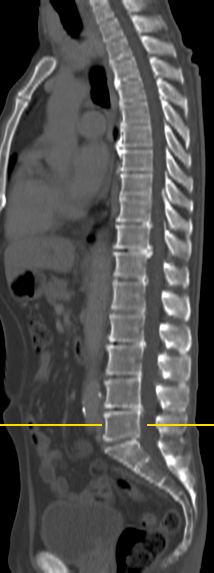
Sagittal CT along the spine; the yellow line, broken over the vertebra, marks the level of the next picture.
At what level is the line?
The line runs through the body of L5.
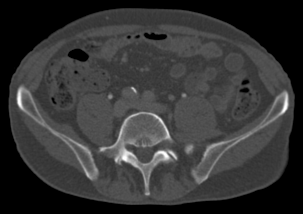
Axial CT, bone window.
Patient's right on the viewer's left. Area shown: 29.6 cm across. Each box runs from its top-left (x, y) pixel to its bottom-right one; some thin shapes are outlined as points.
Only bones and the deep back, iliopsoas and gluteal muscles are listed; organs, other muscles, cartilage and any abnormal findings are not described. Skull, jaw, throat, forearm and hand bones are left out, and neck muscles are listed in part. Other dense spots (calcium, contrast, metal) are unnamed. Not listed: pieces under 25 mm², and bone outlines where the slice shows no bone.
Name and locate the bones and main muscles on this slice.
L5 vertebra at outline (137, 112) (150, 112) (160, 117) (170, 137) (150, 147) (124, 144) (124, 148) (141, 163) (149, 163) (157, 151) (164, 151) (172, 158) (170, 162) (157, 163) (150, 171) (149, 194) (145, 194) (142, 172) (124, 160) (119, 163) (120, 151) (112, 156) (101, 151) (101, 148) (116, 142) (125, 118). Left ilium at outline (284, 89) (289, 97) (286, 111) (257, 133) (225, 150) (206, 179) (197, 184) (191, 169) (201, 162) (208, 144) (230, 140) (257, 126) (267, 116) (276, 95). Right ilium: outline (20, 84) (29, 89) (39, 114) (51, 128) (89, 149) (98, 169) (96, 179) (91, 180) (85, 174) (76, 155) (63, 140) (20, 110) (16, 102). The sacrum is at (185, 143) to (193, 153). Left deep back muscles at (154, 169) to (190, 199). Right deep back muscles: (101, 166) to (141, 200). Left gluteus medius: outline (278, 120) (277, 133) (258, 153) (237, 167) (214, 173) (217, 161) (230, 149). The right gluteus medius is at outline (24, 117) (61, 141) (75, 155) (78, 168) (70, 167) (51, 154) (28, 130). Left psoas at (174, 97) to (215, 139). Left iliacus at (227, 121) to (255, 136). Right psoas: (77, 95) to (112, 140). Right iliacus: outline (42, 111) (54, 120) (70, 126) (80, 139) (51, 127) (45, 120).